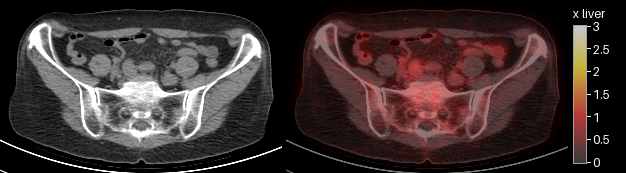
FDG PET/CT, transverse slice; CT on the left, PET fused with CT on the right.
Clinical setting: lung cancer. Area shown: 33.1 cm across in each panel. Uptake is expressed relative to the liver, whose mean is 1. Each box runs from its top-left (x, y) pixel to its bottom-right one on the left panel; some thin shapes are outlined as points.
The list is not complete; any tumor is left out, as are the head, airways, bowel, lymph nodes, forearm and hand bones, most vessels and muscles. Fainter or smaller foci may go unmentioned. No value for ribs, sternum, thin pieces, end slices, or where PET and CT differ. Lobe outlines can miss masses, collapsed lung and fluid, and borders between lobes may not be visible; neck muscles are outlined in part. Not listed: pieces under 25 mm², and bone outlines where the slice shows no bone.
Pelvic level.
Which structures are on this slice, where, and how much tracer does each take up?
On this slice:
Right iliac artery: (112, 58) to (118, 63)
Left iliac vein: (162, 73) to (178, 85)
Right iliac vein: (111, 65) to (119, 75)
Left deep back muscles: (145, 136) to (169, 147)
Right deep back muscles: (108, 132) to (136, 146); mean uptake 0.3 times the liver's
Left gluteus maximus: (201, 110) to (228, 133)
Right gluteus maximus: (60, 108) to (81, 131)
Left gluteus medius: outline (253, 59) (258, 61) (258, 67) (246, 86) (217, 112) (204, 118) (203, 111) (209, 92); mean uptake 0.3 times the liver's
Right gluteus medius: outline (33, 52) (73, 87) (78, 97) (78, 112) (70, 109) (45, 84) (30, 58); mean uptake 0.3 times the liver's
Left psoas: (174, 57) to (196, 78); mean uptake 0.3 times the liver's
Left iliacus: outline (231, 61) (230, 66) (213, 79) (197, 86) (189, 85) (191, 79) (222, 68)
Right iliopsoas: (65, 55) to (111, 84); mean uptake 0.3 times the liver's
Left ilium: outline (245, 34) (250, 34) (257, 40) (259, 54) (207, 89) (203, 96) (200, 124) (193, 134) (185, 138) (180, 131) (180, 121) (185, 113) (189, 92) (211, 83) (233, 64); mean uptake 0.4 times the liver's
Right ilium: outline (43, 23) (50, 27) (51, 47) (57, 61) (77, 80) (95, 89) (93, 92) (101, 125) (98, 136) (90, 134) (83, 125) (80, 92) (74, 81) (34, 46) (29, 45) (31, 32); mean uptake 0.4 times the liver's
Sacrum: (95, 81) to (187, 140); mean uptake 0.6 times the liver's